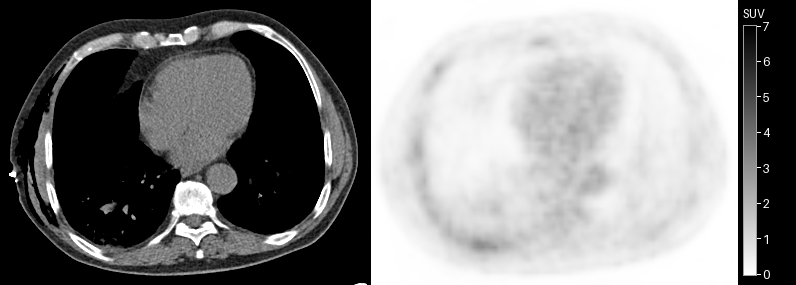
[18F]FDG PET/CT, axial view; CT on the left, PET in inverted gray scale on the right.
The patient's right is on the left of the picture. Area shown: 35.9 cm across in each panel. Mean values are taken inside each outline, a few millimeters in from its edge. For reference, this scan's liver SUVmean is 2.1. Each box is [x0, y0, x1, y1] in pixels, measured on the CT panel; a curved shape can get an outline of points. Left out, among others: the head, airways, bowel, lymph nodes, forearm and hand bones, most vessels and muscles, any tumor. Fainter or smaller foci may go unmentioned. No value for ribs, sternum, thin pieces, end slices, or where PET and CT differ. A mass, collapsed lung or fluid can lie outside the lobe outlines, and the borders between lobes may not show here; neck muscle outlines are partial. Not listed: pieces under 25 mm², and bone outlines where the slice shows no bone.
Thoracic level.
[{"structure": "lower lobe of the left lung", "location": "[218, 119, 324, 233]", "uptake": "mean SUV 0.6, well below the liver"}, {"structure": "lower lobe of the right lung", "location": "[55, 136, 179, 241]", "uptake": "mean SUV 0.7, well below the liver"}, {"structure": "middle lobe of the right lung", "location": "[54, 50, 141, 169]", "uptake": "mean SUV 0.4, well below the liver"}, {"structure": "upper lobe of the left lung", "location": "[232, 31, 318, 132]", "uptake": "mean SUV 0.3, well below the liver"}, {"structure": "heart muscle", "location": "outline 225,54 242,57 256,79 256,104 250,123 244,132 231,139 226,138 226,134 245,113 249,92 245,70 233,61 216,68 190,123 186,119 189,99 198,79 209,65", "uptake": "mean SUV 1.3, below the liver"}, {"structure": "left atrium", "location": "[172, 127, 224, 166]", "uptake": "mean SUV 1.8, similar to the liver"}, {"structure": "right atrium", "location": "[135, 97, 187, 150]", "uptake": "mean SUV 1.4, below the liver"}, {"structure": "left ventricle", "location": "[191, 62, 248, 136]", "uptake": "mean SUV 1.7, below the liver"}, {"structure": "right ventricle", "location": "[151, 54, 221, 116]", "uptake": "mean SUV 1.5, below the liver"}, {"structure": "aorta", "location": "[206, 164, 237, 195]", "uptake": "mean SUV 1.9, similar to the liver"}, {"structure": "left paraspinal muscles", "location": "[203, 236, 253, 255]", "uptake": "mean SUV 0.8"}, {"structure": "right paraspinal muscles", "location": "[148, 237, 193, 260]", "uptake": "mean SUV 1.0"}, {"structure": "sternum", "location": "[159, 33, 187, 44]"}, {"structure": "vertebrae (parts of three levels)", "location": "[174, 182, 213, 215] and [177, 224, 185, 227] and [175, 225, 216, 244] and [197, 250, 202, 256]"}, {"structure": "right ribs", "location": "[66, 53, 80, 67] and [46, 133, 51, 167] and [48, 184, 57, 213] and [149, 213, 177, 245] and [71, 234, 111, 260]"}, {"structure": "left ribs", "location": "outline 268,30 282,37 302,57 318,88 321,106 315,101 308,76 299,59 284,44 266,35 and [325, 133, 330, 166] and [314, 184, 328, 218] and [212, 213, 225, 227] and [265, 231, 294, 244]"}]
There is a focus of increased uptake in the chest, right of the midline (SUV up to 3.1 here), at [103, 241, 115, 248].